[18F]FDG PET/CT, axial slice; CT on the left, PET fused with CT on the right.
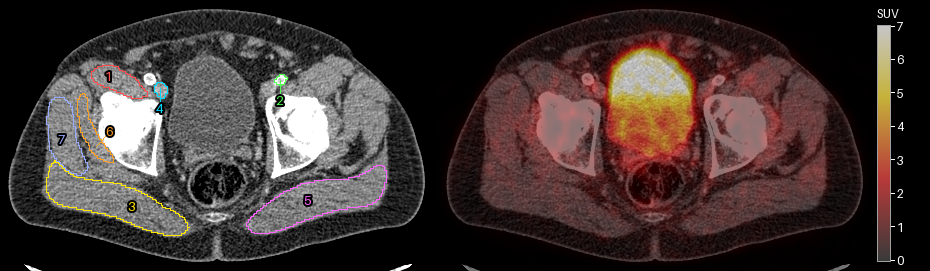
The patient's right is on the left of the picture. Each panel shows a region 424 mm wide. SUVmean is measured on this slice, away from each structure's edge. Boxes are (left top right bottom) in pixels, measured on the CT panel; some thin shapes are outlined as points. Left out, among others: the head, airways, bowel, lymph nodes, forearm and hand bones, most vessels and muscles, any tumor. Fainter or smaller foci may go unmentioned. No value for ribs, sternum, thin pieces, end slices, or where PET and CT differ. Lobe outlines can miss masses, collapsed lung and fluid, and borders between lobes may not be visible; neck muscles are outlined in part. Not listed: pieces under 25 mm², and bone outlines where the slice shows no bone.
The slice passes through the pelvis.
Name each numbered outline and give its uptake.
1: right iliopsoas muscle, mean SUV 0.7
2: left external iliac or femoral artery
3: right gluteus maximus, mean SUV 0.6
4: right external iliac or femoral vein
5: left gluteus maximus, mean SUV 0.7
6: right gluteus minimus, mean SUV 1.1
7: right gluteus medius, mean SUV 0.8
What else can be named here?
Bladder: (168 55 255 152); peak above the display maximum of SUV 7
Right external iliac or femoral artery: (143 73 155 84)
Left external iliac or femoral vein: (260 80 275 96)
Left gluteus medius: (343 114 379 173); mean SUV 0.7
Left gluteus minimus: (328 97 359 161); mean SUV 1.0
Left iliopsoas muscle: (286 63 344 95); mean SUV 1.1
Left iliac bone and acetabulum: (265 94 327 178); mean SUV 0.8
Right iliac bone and acetabulum: (100 91 162 175); mean SUV 0.8
Coccyx or lowest sacrum: (208 213 225 221)
Left femur: (288 106 328 142); mean SUV 0.7
Increased uptake in or close to the bladder lies at (170 48 253 135), (181 119 187 136) and (224 136 227 146); brightest of these: peak above the display maximum of SUV 7.